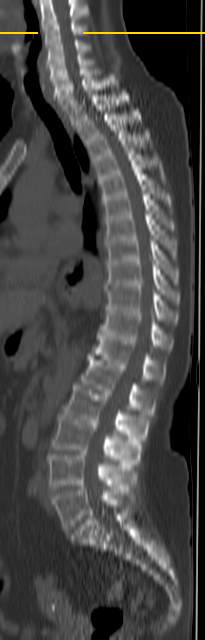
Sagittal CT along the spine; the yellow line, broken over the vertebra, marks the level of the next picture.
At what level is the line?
Level: C3.
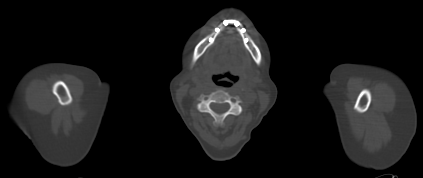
CT, axial slice, bone window.
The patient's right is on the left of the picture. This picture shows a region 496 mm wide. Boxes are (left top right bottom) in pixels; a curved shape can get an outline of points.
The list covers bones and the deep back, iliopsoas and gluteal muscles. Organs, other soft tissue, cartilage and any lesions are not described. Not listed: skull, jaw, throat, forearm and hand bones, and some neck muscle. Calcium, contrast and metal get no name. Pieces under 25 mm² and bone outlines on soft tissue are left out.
On this slice:
- C3 vertebra: (197 90 241 126)
- Left humerus: (354 89 371 112)
- Right humerus: (52 81 72 105)